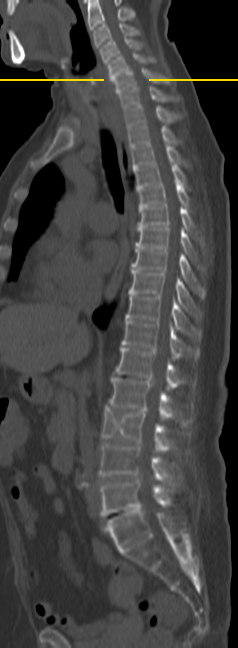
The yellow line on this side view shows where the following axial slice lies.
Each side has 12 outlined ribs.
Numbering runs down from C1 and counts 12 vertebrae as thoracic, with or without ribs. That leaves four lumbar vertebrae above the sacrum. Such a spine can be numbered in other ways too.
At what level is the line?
The line crosses the C6 vertebral body.
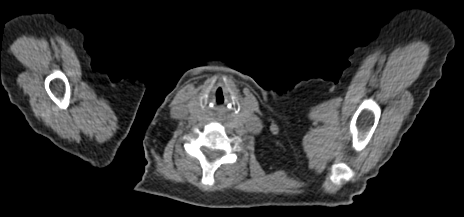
Axial CT, soft-tissue window.
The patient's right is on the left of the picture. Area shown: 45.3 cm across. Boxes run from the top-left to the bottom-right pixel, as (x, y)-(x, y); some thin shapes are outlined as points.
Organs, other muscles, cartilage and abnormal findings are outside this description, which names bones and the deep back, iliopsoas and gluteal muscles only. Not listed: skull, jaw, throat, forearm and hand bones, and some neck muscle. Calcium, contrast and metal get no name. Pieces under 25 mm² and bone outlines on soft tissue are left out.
C6 vertebra: (184, 125)-(240, 184). The left humerus is at (350, 99)-(380, 151). Right humerus: (45, 71)-(69, 109). Left scapula: (331, 164)-(353, 183). Left deep back muscles (part) at (215, 165)-(242, 185). Right deep back muscles (part): (175, 154)-(199, 177).